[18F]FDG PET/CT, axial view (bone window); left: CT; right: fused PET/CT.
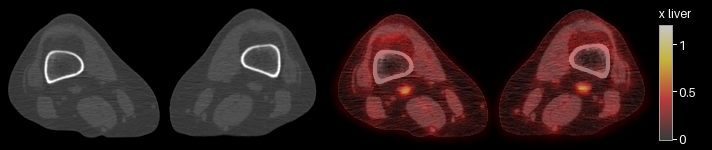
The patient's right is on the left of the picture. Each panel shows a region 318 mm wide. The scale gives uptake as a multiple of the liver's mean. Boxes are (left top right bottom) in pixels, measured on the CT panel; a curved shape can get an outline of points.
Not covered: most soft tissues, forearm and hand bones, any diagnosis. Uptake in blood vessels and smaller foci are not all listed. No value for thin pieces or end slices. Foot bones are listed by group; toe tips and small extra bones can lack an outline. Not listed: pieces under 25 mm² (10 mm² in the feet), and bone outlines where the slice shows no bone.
Thighs.
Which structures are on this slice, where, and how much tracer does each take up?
Left femur (240 43 280 77): mean uptake 0.1 times the liver's. Right femur (44 50 84 83): mean uptake 0.1 times the liver's.